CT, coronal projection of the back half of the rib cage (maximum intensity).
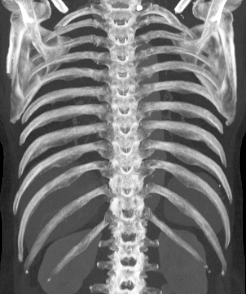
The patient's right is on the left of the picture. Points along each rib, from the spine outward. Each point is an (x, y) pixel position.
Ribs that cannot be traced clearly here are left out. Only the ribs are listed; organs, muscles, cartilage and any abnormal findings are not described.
Right 1st rib: (92, 10) (71, 16)
Right 2nd rib: (92, 22) (71, 26)
Right 3rd rib: (92, 39) (72, 43)
Right 4th rib: (93, 56) (72, 56)
Right 5th rib: (93, 73) (72, 73) (52, 77)
Right 6th rib: (93, 91) (73, 92) (52, 97)
Right 7th rib: (94, 109) (73, 111) (53, 115)
Right 8th rib: (95, 128) (74, 132) (53, 139)
Right 9th rib: (95, 146) (75, 152) (54, 160)
Right 10th rib: (96, 165) (75, 173) (55, 184)
Right 11th rib: (97, 191) (76, 204) (57, 219)
Right 12th rib: (99, 228) (78, 248) (56, 269)
Left 1st rib: (150, 9) (171, 15)
Left 2nd rib: (150, 19)
Left 3rd rib: (150, 35) (171, 35)
Left 4th rib: (151, 51) (172, 49)
Left 5th rib: (151, 70) (172, 65)
Left 6th rib: (152, 87) (172, 86) (193, 87)
Left 7th rib: (152, 107) (173, 106) (194, 111)
Left 8th rib: (153, 125) (174, 127) (195, 132)
Left 9th rib: (154, 145) (175, 149) (196, 157)
Left 10th rib: (154, 164) (175, 170) (196, 182)
Left 11th rib: (155, 188) (176, 200) (198, 218)
Left 12th rib: (157, 221) (178, 240) (199, 258)